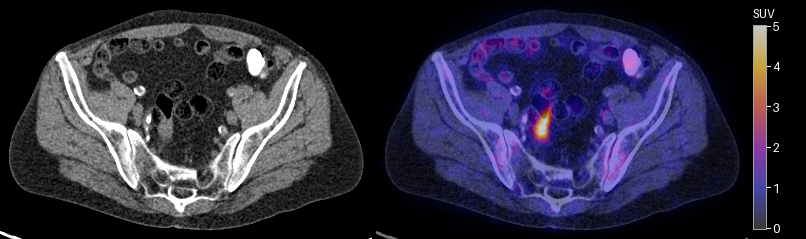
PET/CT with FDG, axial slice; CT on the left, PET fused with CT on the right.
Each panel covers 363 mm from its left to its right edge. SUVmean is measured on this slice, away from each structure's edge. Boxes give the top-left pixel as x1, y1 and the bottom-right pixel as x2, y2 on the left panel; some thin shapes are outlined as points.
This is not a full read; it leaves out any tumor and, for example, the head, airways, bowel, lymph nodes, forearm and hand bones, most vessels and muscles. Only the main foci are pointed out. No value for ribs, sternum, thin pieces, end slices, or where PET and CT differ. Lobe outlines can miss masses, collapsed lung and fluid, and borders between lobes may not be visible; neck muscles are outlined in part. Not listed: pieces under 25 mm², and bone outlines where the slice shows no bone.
Pelvic level.
Left iliac artery at x1=227 y1=88 x2=234 y2=96. The right iliac artery is at x1=135 y1=86 x2=144 y2=96. Left iliac vein: x1=227 y1=111 x2=237 y2=123. Right iliac vein: x1=133 y1=103 x2=143 y2=117. Left paraspinal muscles: x1=192 y1=201 x2=209 y2=211. Right paraspinal muscles, x1=147 y1=197 x2=174 y2=213, mean SUV 0.8. Left gluteus maximus, outline 299,161 308,163 308,170 291,184 267,191 243,207 229,207 230,201 253,181, mean SUV 0.6. The right gluteus maximus is at x1=58 y1=160 x2=135 y2=205, mean SUV 0.6. Left gluteus medius, outline 316,86 323,91 326,100 328,140 325,145 320,150 282,160 264,170 253,170 265,151 306,122 310,98, mean SUV 0.7. The right gluteus medius is at x1=38 y1=84 x2=112 y2=168, mean SUV 0.6. Left gluteus minimus, outline 306,74 311,75 315,88 305,114 297,127 272,140 292,113 299,80, mean SUV 0.8. Right gluteus minimus outline 55,71 60,75 67,99 94,134 79,130 65,116 53,91 52,77: mean SUV 0.7. Left iliopsoas muscle, x1=232 y1=64 x2=294 y2=127, mean SUV 0.9. Right iliopsoas muscle x1=79 y1=74 x2=132 y2=120: mean SUV 0.9. Left iliac bone, outline 301,61 305,67 298,80 291,113 263,144 240,184 230,191 230,168 241,135 275,113 284,89, mean SUV 1.1. Right iliac bone, outline 59,52 64,52 74,69 87,107 104,120 121,124 128,132 126,136 135,168 134,187 119,173 104,137 82,119 73,105 56,60, mean SUV 1.1. Sacrum outline 132,131 140,135 144,145 159,160 176,168 195,171 195,179 201,188 212,182 215,172 210,165 227,140 235,135 238,139 231,155 226,190 222,190 217,199 201,197 193,200 181,211 176,210 166,197 147,196 141,184 141,174 138,174 138,179 136,176 138,163 133,162 129,137: mean SUV 0.8.
Further areas of uptake in the abdomen or pelvis: x1=161 y1=115 x2=172 y2=135; peak above the display maximum of SUV 5.